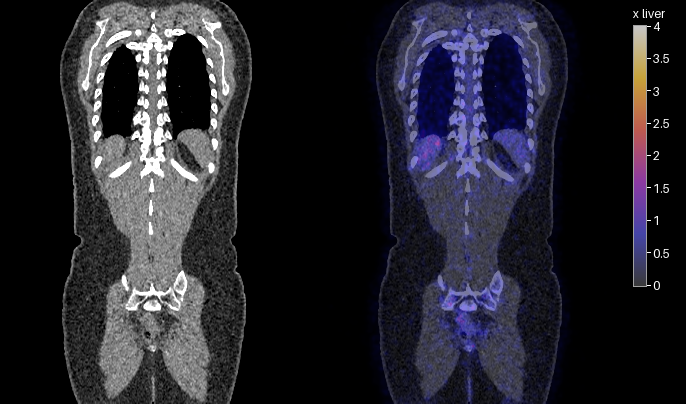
18F-FDG PET/CT, coronal view; left: CT; right: fused PET/CT.
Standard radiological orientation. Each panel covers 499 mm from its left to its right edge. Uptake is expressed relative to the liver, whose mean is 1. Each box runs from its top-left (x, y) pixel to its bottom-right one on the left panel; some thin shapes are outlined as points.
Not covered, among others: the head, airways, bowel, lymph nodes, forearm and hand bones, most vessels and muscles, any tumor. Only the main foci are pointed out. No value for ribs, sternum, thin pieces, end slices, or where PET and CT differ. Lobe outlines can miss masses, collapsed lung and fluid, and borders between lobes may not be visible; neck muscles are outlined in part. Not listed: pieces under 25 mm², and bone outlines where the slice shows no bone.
The plane lies in the back part of the trunk.
| Structure | Location | Uptake |
|---|---|---|
| liver | (102, 136) to (125, 166) | - |
| left lower lobe | (166, 37) to (210, 138) | mean uptake 0.3 times the liver's |
| right lower lobe | (100, 48) to (139, 135) | mean uptake 0.4 times the liver's |
| left upper lobe | outline (183, 34) (188, 34) (195, 38) (201, 45) (202, 53) (198, 52) (194, 45) (182, 36) | - |
| right upper lobe | (112, 45) to (125, 56) | - |
| spleen | (178, 130) to (212, 167) | mean uptake 0.7 times the liver's |
| left deep back muscles | (154, 162) to (194, 289) and (155, 12) to (172, 39) | mean uptake 0.2 times the liver's |
| right deep back muscles | (108, 148) to (148, 292) and (133, 13) to (150, 40) | mean uptake 0.2 times the liver's |
| left gluteus maximus | (163, 280) to (207, 396) | mean uptake 0.2 times the liver's |
| right gluteus maximus | (102, 287) to (140, 388) | mean uptake 0.2 times the liver's |
| left ilium | (173, 272) to (185, 293) | mean uptake 0.5 times the liver's |
| right ilium | (122, 277) to (126, 286) | - |
| sacrum and coccyx | (126, 284) to (179, 309) and (150, 345) to (154, 350) | mean uptake 0.7 times the liver's |
| left scapula | outline (204, 20) (205, 22) (209, 23) (219, 23) (218, 27) (213, 29) (212, 36) (216, 41) (220, 42) (221, 45) (223, 56) (223, 77) (228, 86) (228, 91) (226, 94) (222, 93) (222, 57) (220, 55) (220, 48) (217, 42) (212, 39) (210, 32) (205, 27) | mean uptake 0.2 times the liver's |
| right scapula | outline (105, 19) (103, 33) (91, 51) (88, 85) (85, 90) (82, 82) (88, 71) (90, 50) (100, 34) (97, 22) | - |
| vertebrae (parts of 14 levels) | (151, 12) to (154, 18) and (151, 25) to (154, 31) and (165, 29) to (170, 36) and (136, 31) to (140, 34) and (148, 34) to (160, 43) and (138, 42) to (166, 53) and (141, 53) to (148, 63) and (157, 53) to (161, 63) and (143, 69) to (147, 78) and (157, 70) to (160, 78) and (144, 85) to (147, 93) and (157, 85) to (159, 93) and (143, 100) to (147, 107) and (157, 100) to (160, 107) and (136, 111) to (149, 126) and (157, 114) to (164, 125) and (153, 127) to (166, 145) and (138, 129) to (151, 151) and (140, 152) to (144, 160) and (157, 154) to (163, 161) and (144, 158) to (158, 173) and (160, 170) to (163, 176) and (140, 171) to (142, 176) and (150, 179) to (153, 191) and (149, 201) to (152, 214) and (149, 222) to (151, 233) | mean uptake 0.6 times the liver's |
| right ribs | (107, 31) to (130, 44) and (126, 42) to (137, 49) and (101, 53) to (111, 65) and (135, 54) to (141, 60) and (138, 67) to (143, 77) and (97, 72) to (103, 81) and (139, 82) to (143, 91) and (94, 88) to (100, 97) and (138, 97) to (143, 104) and (94, 101) to (100, 110) and (133, 113) to (140, 123) and (93, 116) to (98, 125) and (94, 130) to (100, 141) and (131, 130) to (139, 138) and (96, 155) to (101, 166) and (110, 162) to (129, 175) | - |
| left ribs | (172, 29) to (184, 34) and (196, 35) to (206, 46) and (166, 42) to (171, 49) and (162, 56) to (167, 63) and (206, 59) to (212, 66) and (161, 69) to (165, 77) and (209, 75) to (213, 81) and (161, 82) to (164, 91) and (211, 89) to (215, 97) and (161, 97) to (165, 106) and (211, 102) to (215, 113) and (163, 113) to (168, 120) and (210, 119) to (215, 128) and (165, 132) to (170, 138) and (211, 139) to (215, 148) and outline (171, 160) (177, 162) (183, 170) (191, 173) (195, 179) (191, 179) (187, 176) (182, 175) (178, 170) (175, 169) (171, 163) and (208, 162) to (213, 172) | - |